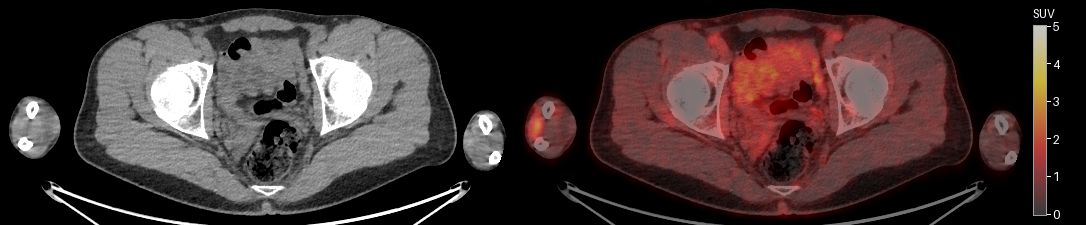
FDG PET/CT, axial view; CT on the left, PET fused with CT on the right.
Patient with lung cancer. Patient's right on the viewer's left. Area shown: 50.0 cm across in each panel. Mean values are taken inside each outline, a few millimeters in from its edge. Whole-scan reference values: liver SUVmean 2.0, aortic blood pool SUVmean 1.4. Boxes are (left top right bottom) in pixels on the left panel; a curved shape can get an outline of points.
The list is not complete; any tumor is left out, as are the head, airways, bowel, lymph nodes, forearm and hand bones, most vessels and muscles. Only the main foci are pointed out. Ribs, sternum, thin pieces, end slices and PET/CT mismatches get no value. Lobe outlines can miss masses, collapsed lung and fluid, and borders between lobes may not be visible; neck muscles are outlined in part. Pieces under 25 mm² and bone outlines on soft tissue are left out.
Pelvic level.
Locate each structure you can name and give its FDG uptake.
Anatomy and uptake:
- Left external iliac or femoral artery: (317 31 325 40)
- Right external iliac or femoral artery: (192 36 200 44)
- Left external iliac or femoral vein: (308 37 318 52)
- Right external iliac or femoral vein: (200 40 211 54)
- Left gluteus maximus: outline 424,110 425,136 414,148 353,168 308,196 290,195 289,190 300,173 333,143 366,128; mean SUV 0.6
- Right gluteus maximus: outline 102,118 124,130 151,132 205,152 242,186 244,196 232,199 173,173 114,156 100,139; mean SUV 0.7
- Left gluteus medius: (381 51 425 121); mean SUV 0.7
- Right gluteus medius: (97 60 137 130); mean SUV 0.8
- Left gluteus minimus: (369 50 394 113); mean SUV 0.8
- Right gluteus minimus: outline 134,83 139,84 146,103 159,121 146,118 135,107 130,93; mean SUV 1.0
- Left iliopsoas muscle: (321 25 370 56); mean SUV 0.7
- Right iliopsoas muscle: (149 30 196 61); mean SUV 0.6
- Left iliac bone and acetabulum: (310 57 367 133); mean SUV 0.7
- Right iliac bone and acetabulum: (157 62 211 137); mean SUV 0.7
- Coccyx or lowest sacrum: (253 186 282 195)
- Left femur: (329 67 372 106); mean SUV 0.2
- Right femur: (150 72 193 111); mean SUV 0.2